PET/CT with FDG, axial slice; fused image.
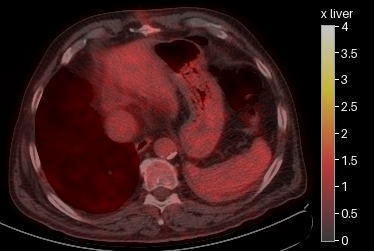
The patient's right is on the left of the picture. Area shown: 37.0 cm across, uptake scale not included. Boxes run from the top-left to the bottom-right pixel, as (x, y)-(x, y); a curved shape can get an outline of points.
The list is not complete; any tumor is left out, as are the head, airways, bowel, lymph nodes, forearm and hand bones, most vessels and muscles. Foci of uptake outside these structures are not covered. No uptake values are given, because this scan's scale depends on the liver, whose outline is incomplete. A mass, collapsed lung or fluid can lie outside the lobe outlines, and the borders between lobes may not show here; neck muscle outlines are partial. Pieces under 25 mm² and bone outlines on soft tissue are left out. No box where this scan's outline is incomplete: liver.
Level of the lung bases and upper abdomen.
Anatomy:
Lower lobe of the right lung: (35, 105)-(138, 214)
Middle lobe of the right lung: (37, 69)-(89, 123)
Spleen: (187, 138)-(270, 188) and (224, 190)-(234, 192)
Stomach with its contents: (153, 38)-(224, 157)
Right atrium: (105, 89)-(130, 116) and (113, 116)-(128, 121)
Aorta: (153, 137)-(177, 157)
IVC: (106, 117)-(134, 142) and (126, 112)-(134, 123)
Left paraspinal muscles: (166, 207)-(205, 226)
Right paraspinal muscles: (120, 207)-(156, 231)
Vertebra: (141, 160)-(177, 191) and (144, 195)-(179, 210)
Right ribs: (32, 88)-(41, 110) and (30, 146)-(39, 170) and outline (49, 195) (53, 195) (83, 220) (76, 219) (61, 211) (52, 203) (49, 199)
Left ribs: (256, 59)-(270, 77) and (278, 107)-(285, 128) and outline (276, 159) (281, 161) (276, 172) (267, 184) (258, 191) (264, 177)